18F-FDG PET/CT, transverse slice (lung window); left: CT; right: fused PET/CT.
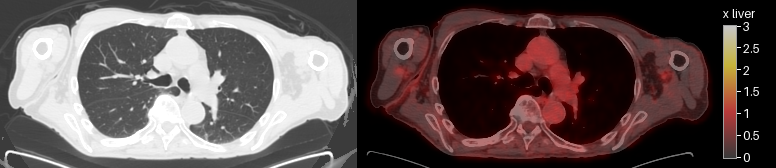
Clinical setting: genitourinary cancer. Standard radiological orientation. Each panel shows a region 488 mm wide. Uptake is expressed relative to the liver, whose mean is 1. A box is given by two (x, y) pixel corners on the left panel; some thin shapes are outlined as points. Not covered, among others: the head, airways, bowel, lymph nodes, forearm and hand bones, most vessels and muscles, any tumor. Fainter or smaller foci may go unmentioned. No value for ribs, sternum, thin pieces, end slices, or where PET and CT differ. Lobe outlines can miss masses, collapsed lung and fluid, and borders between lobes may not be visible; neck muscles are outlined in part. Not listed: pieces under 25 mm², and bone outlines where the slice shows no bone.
The slice passes through the chest.
Lower lobe of the left lung (190, 103)-(254, 143): about 0.2 x liver. Lower lobe of the right lung (85, 87)-(178, 137): about 0.2 x liver. Upper lobe of the left lung, (186, 27)-(273, 122), about 0.1 x liver. The upper lobe of the right lung is at (77, 24)-(175, 107), about 0.1 x liver. The aorta is at (167, 37)-(198, 65) and (182, 101)-(204, 123), about 0.9 x liver. Pulmonary artery (188, 65)-(216, 105): about 0.9 x liver. Left paraspinal muscles, (169, 139)-(194, 151), about 0.5 x liver. The right paraspinal muscles are at (143, 138)-(162, 150), about 0.5 x liver. Left humerus, (308, 50)-(327, 70), about 0.2 x liver. The right humerus is at (33, 38)-(52, 59), about 0.2 x liver. The left scapula is at outline (278, 111) (285, 113) (284, 118) (271, 125) (265, 132) (261, 143) (252, 149) (260, 139) (271, 118), about 0.4 x liver. Right scapula, outline (66, 113) (75, 117) (82, 138) (91, 151) (83, 145) (78, 133) (65, 119) (64, 116), about 0.5 x liver. The sternum is at (165, 15)-(193, 28). Vertebrae (parts of two levels), (154, 98)-(178, 122) and (156, 124)-(163, 133) and (171, 126)-(178, 133) and (142, 134)-(153, 143) and (163, 136)-(172, 148) and (183, 138)-(189, 143), about 0.5 x liver. Right ribs: (119, 19)-(142, 23) and (78, 32)-(92, 54) and (71, 77)-(77, 93) and (74, 103)-(82, 114) and outline (151, 117) (155, 121) (155, 126) (140, 140) (111, 146) (101, 143) (103, 139) (130, 137) (146, 127) and (82, 118)-(92, 133). The left ribs are at (217, 22)-(234, 26) and (257, 36)-(270, 54) and (274, 79)-(278, 99) and (259, 113)-(268, 125) and outline (181, 123) (195, 136) (210, 144) (219, 145) (224, 150) (213, 150) (196, 145) (181, 129) and (241, 132)-(255, 144).